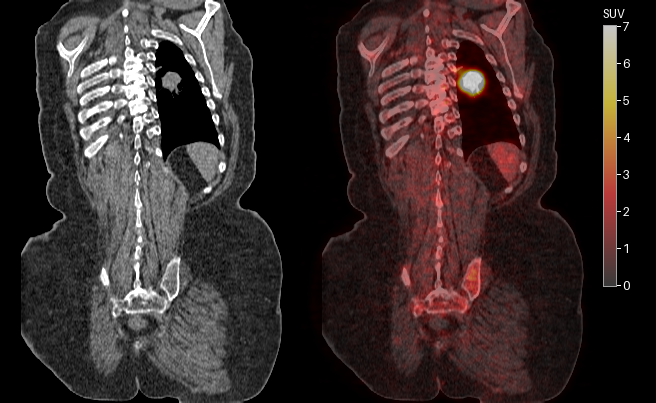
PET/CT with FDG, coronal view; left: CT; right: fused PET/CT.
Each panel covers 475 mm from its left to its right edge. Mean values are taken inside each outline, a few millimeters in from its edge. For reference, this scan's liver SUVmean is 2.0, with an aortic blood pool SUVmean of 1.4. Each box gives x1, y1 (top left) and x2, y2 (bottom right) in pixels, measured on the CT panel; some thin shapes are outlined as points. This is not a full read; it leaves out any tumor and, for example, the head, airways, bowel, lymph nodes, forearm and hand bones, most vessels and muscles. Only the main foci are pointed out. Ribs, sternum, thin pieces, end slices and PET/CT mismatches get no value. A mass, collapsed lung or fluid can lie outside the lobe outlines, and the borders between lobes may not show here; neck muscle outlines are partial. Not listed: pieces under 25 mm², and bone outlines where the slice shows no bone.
The plane lies in the back part of the trunk.
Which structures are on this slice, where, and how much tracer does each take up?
Lower lobe of the left lung, x1=156 y1=52 x2=217 y2=156, mean SUV 0.5, well below the liver. The upper lobe of the left lung is at x1=157 y1=43 x2=181 y2=55. Spleen, x1=187 y1=142 x2=217 y2=179, mean SUV 1.9, similar to the liver. Left paraspinal muscles x1=141 y1=139 x2=181 y2=286 and x1=129 y1=7 x2=148 y2=51: mean SUV 0.8. Right paraspinal muscles, x1=91 y1=122 x2=135 y2=297 and x1=105 y1=21 x2=123 y2=68 and x1=109 y1=109 x2=126 y2=117 and x1=112 y1=79 x2=120 y2=83 and x1=112 y1=94 x2=122 y2=98, mean SUV 1.0. The left gluteus maximus is at x1=151 y1=281 x2=225 y2=391, mean SUV 0.6. Right gluteus maximus x1=89 y1=287 x2=118 y2=368: mean SUV 0.5. Left gluteus medius: x1=182 y1=264 x2=193 y2=282. Left iliac bone x1=160 y1=257 x2=179 y2=299: mean SUV 2.5. Right iliac bone at x1=100 y1=268 x2=108 y2=284. Sacrum and coccyx, x1=112 y1=276 x2=166 y2=318, mean SUV 1.7. Left scapula outline 206,0 217,2 219,6 209,17 205,24 205,27 203,28 203,31 200,34 200,40 203,45 206,61 211,71 212,80 215,84 219,96 213,95 209,67 206,65 204,54 198,37 192,35 188,31 185,31 182,27 179,27 179,24 181,22 184,22 184,26 190,28 191,30 194,30 206,10: mean SUV 1.3. Right scapula, outline 81,41 84,41 84,44 74,58 72,70 68,76 70,66 66,58 58,50 58,45 62,45 66,51 70,52 80,45, mean SUV 1.6. The vertebrae (parts of 16 levels) are at x1=122 y1=9 x2=126 y2=16 and x1=124 y1=26 x2=126 y2=33 and x1=124 y1=37 x2=128 y2=44 and x1=141 y1=39 x2=146 y2=48 and x1=124 y1=49 x2=131 y2=57 and x1=124 y1=52 x2=146 y2=70 and x1=109 y1=58 x2=114 y2=65 and x1=124 y1=67 x2=147 y2=83 and x1=110 y1=69 x2=119 y2=78 and x1=112 y1=79 x2=147 y2=98 and x1=129 y1=96 x2=150 y2=115 and x1=115 y1=99 x2=125 y2=108 and x1=143 y1=114 x2=154 y2=123 and x1=117 y1=116 x2=122 y2=123 and x1=133 y1=118 x2=142 y2=132 and x1=146 y1=129 x2=153 y2=138 and x1=134 y1=135 x2=140 y2=149 and x1=148 y1=148 x2=151 y2=151 and x1=134 y1=152 x2=139 y2=164 and x1=146 y1=161 x2=148 y2=164 and x1=134 y1=171 x2=139 y2=185 and x1=134 y1=189 x2=140 y2=205 and x1=136 y1=210 x2=140 y2=226 and x1=139 y1=236 x2=140 y2=241 and x1=135 y1=246 x2=140 y2=258, mean SUV 1.7. Right ribs: x1=82 y1=58 x2=106 y2=76 and outline 102,73 108,73 108,78 96,81 92,85 82,89 79,93 77,91 77,88 82,82 89,81 and outline 106,86 108,86 108,91 102,95 94,96 85,104 82,104 82,97 93,90 105,88 and outline 109,101 111,104 106,110 96,111 92,115 89,115 82,123 79,117 80,112 92,109 99,103 108,103 and outline 103,118 109,118 107,123 96,128 89,138 85,140 81,134 82,129 92,126 and x1=85 y1=137 x2=104 y2=155. The left ribs are at outline 155,30 160,30 161,32 165,32 166,34 177,37 180,41 180,44 174,42 173,40 170,40 169,38 154,35 152,32 154,32 and x1=148 y1=39 x2=158 y2=48 and x1=147 y1=52 x2=155 y2=59 and x1=184 y1=54 x2=194 y2=65 and x1=146 y1=64 x2=154 y2=70 and x1=195 y1=71 x2=203 y2=81 and x1=146 y1=77 x2=153 y2=85 and x1=201 y1=88 x2=208 y2=96 and x1=148 y1=92 x2=155 y2=100 and x1=206 y1=99 x2=213 y2=110 and x1=151 y1=109 x2=157 y2=117 and x1=212 y1=114 x2=217 y2=125 and x1=154 y1=126 x2=159 y2=134 and x1=218 y1=135 x2=222 y2=143 and x1=156 y1=148 x2=161 y2=156 and x1=218 y1=161 x2=224 y2=171 and x1=202 y1=186 x2=210 y2=192.
There is a focus of increased uptake in the left lung field, in or next to the lower lobe of the left lung (peak above the display maximum of SUV 7), at x1=152 y1=67 x2=184 y2=96.